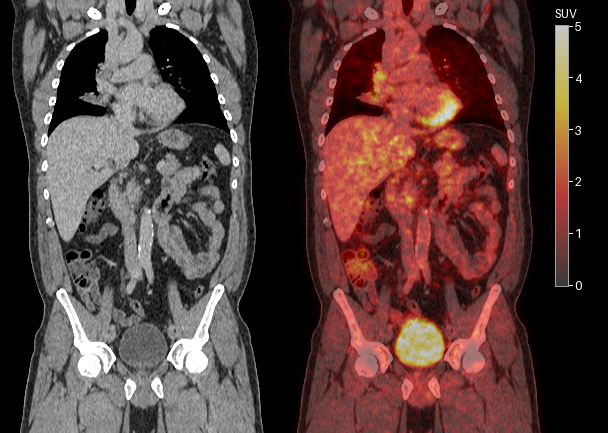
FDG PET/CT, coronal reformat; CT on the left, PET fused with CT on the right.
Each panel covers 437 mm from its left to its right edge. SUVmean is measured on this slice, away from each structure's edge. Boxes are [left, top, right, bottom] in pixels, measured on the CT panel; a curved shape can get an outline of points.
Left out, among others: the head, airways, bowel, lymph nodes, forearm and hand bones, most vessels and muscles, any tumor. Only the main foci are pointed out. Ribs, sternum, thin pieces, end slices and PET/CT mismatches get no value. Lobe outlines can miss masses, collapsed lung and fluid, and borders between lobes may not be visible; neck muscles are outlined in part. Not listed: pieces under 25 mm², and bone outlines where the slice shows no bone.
The plane lies in the middle of the trunk.
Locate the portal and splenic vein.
At [93, 161, 111, 168] and [155, 161, 163, 171].
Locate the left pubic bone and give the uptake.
At [151, 377, 162, 396]; SUVmean 2.0.
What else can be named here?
Left ribs: [166, 24, 177, 29] and [189, 37, 196, 44] and [202, 54, 209, 63] and [211, 73, 217, 83] and [218, 96, 224, 104] and [224, 111, 231, 119] and [230, 129, 236, 141] and [233, 157, 237, 166] and [232, 180, 236, 186]
Left common iliac artery: [144, 261, 153, 282]; SUVmean 1.6, below the liver
Left upper lobe: [149, 26, 217, 113]; SUVmean 0.9, below the liver
Right clavicle: [88, 7, 100, 20]; SUVmean 0.9
Liver: [46, 116, 144, 241] and [147, 129, 158, 132]; SUVmean 2.0
Left gluteus minimus: [210, 306, 224, 355]; SUVmean 1.1
Aorta: [138, 208, 153, 261] and [118, 36, 141, 63]; SUVmean 1.5, below the liver
Left iliopsoas: [171, 289, 210, 336] and [202, 364, 217, 395]; SUVmean 0.9
Left ilium and acetabulum: outline 218,283 222,285 223,290 210,315 210,321 207,326 208,336 201,346 195,346 187,351 182,356 181,368 176,368 166,359 168,352 179,339 193,338 209,306 213,289; SUVmean 1.8
Right gluteus medius: [44, 311, 61, 351]; SUVmean 0.9
Left atrium: [118, 82, 153, 110]; SUVmean 1.7, similar to the liver
Right common iliac vein: [128, 268, 134, 275]
Urinary bladder: [119, 326, 166, 365]; peak above SUV 5, the top of the scale
Right iliac artery: outline 138,262 143,262 143,265 140,268 139,275 135,277 134,288 127,293 126,285 134,275 136,264 and [110, 324, 113, 329]; SUVmean 1.5, below the liver
Pancreas: [159, 154, 179, 177] and [122, 182, 137, 200]; SUVmean 2.1, similar to the liver
Right ilium and acetabulum: outline 60,289 64,289 87,340 101,341 111,349 115,361 114,365 110,366 106,372 101,359 98,361 88,353 81,353 74,344 75,336 72,324 65,307 57,297 57,291; SUVmean 1.6
Spleen: [214, 144, 229, 164]; SUVmean 1.4, below the liver
Right thyroid lobe: [118, 0, 124, 14]
Myocardium: outline 160,82 170,84 184,103 181,113 168,123 154,123 145,115 145,112 154,116 167,114 174,106 171,97 165,91 155,89 156,84; SUVmean 3.5, above the liver
Stomach: [157, 129, 189, 149]; SUVmean 2.1, similar to the liver
Right iliopsoas: [72, 292, 109, 340] and [67, 375, 84, 398]; SUVmean 1.0
Left ventricle: [146, 90, 173, 115]; SUVmean 2.3, above the liver
Right ribs: [86, 28, 98, 36] and [67, 43, 74, 50] and [57, 60, 62, 68] and [52, 79, 57, 87] and [49, 97, 55, 104] and [44, 114, 50, 123] and [41, 135, 45, 145] and [42, 161, 45, 170] and [44, 189, 47, 198] and [46, 217, 48, 222]
Right upper lobe: [58, 30, 106, 89]; SUVmean 0.9, below the liver
Left iliac artery: [168, 324, 173, 329]
Right external iliac vein: [107, 330, 115, 340]
Left femur: [185, 349, 207, 372]; SUVmean 1.0
Pulmonary artery: [112, 56, 151, 81]; SUVmean 1.6, below the liver
Left lower lobe: [174, 101, 229, 132]; SUVmean 0.5, well below the liver
Right middle lobe: [57, 86, 88, 98]
Left clavicle: [158, 2, 169, 14]; SUVmean 0.6
Inferior vena cava: [122, 223, 137, 267] and [114, 112, 134, 128]; SUVmean 1.3, below the liver
Right pubic bone: [124, 379, 135, 398]; SUVmean 1.5
Right gluteus minimus: [58, 306, 71, 348]; SUVmean 0.9
Right atrium: [113, 101, 132, 115]; SUVmean 1.7, similar to the liver
Left thyroid lobe: [134, 0, 144, 20]; SUVmean 1.3, below the liver
Left gluteus medius: [218, 300, 236, 348]; SUVmean 1.0
Right lower lobe: [48, 97, 104, 134]; SUVmean 0.4, well below the liver
Right femur: [77, 354, 100, 376]; SUVmean 1.1
Left external iliac vein: [168, 328, 174, 338]
There is a focus of increased uptake in the chest, right of the midline (peak SUV 3.8 in this picture), at [97, 71, 107, 80]. A focus of increased uptake lies in the chest, right of the midline, at [96, 97, 99, 100]; peak SUV 3.0 in this picture. Focal uptake in the chest, right of the midline, at [98, 90, 101, 93]: peak SUV 2.8 in this picture.